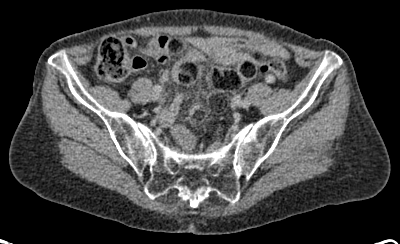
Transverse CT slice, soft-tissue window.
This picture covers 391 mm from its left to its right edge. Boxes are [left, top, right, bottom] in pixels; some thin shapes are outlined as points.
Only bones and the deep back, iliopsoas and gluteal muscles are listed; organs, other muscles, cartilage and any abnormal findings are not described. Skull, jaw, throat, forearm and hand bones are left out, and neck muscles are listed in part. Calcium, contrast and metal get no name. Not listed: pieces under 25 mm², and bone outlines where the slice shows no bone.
Pelvic level.
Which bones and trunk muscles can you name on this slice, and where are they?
Labeled structures:
- Left iliac bone: outline 325,53 338,55 341,64 321,82 312,103 287,122 270,154 247,178 237,164 237,151 248,128 260,119 281,113 303,95
- Right iliac bone: outline 60,50 64,51 84,89 96,101 129,116 139,125 150,150 149,160 139,165 138,172 120,154 102,118 74,95 65,75 48,63 50,56
- Sacrum: [140, 127, 247, 207]
- Left paraspinal muscles: [205, 202, 221, 215]
- Right paraspinal muscles: [160, 195, 182, 212]
- Left gluteus maximus: outline 317,148 330,151 330,164 326,169 277,187 250,206 240,204 243,193 274,168
- Right gluteus maximus: outline 62,139 81,145 133,176 149,199 149,206 143,206 66,166 57,152 57,144
- Left gluteus medius: outline 337,82 343,82 347,88 346,112 338,132 300,147 281,160 271,161 291,131 324,106
- Right gluteus medius: outline 46,85 53,85 77,113 107,136 115,147 113,157 53,129 43,109 43,88
- Left gluteus minimus: outline 328,76 332,78 319,106 303,121 291,126 293,119 313,103 320,85
- Right gluteus minimus: outline 57,73 64,78 73,95 95,116 96,120 71,103 70,99 66,97 60,87
- Left iliopsoas muscle: [248, 67, 315, 114]
- Right iliopsoas muscle: [80, 76, 155, 110]